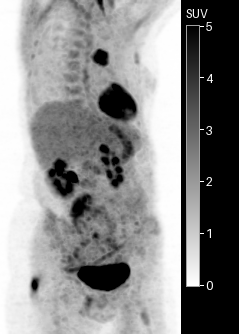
FDG PET of the trunk, maximum intensity projection, right anterior oblique view, rotated 45°, from the shoulders to the upper thighs; darker means more uptake.
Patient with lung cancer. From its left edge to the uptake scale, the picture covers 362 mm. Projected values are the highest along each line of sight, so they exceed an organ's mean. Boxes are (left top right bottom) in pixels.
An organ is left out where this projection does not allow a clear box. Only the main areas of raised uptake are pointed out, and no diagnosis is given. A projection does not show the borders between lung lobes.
[{"structure": "heart", "location": "(80 71 139 124)", "uptake": "peak above SUV 5, the top of the scale"}, {"structure": "left kidney", "location": "(94 138 127 196)", "uptake": "peak above SUV 5, the top of the scale"}, {"structure": "right kidney", "location": "(42 150 88 213)", "uptake": "peak above SUV 5, the top of the scale"}, {"structure": "urinary bladder", "location": "(67 257 132 292)", "uptake": "peak above SUV 5, the top of the scale"}]
A focus of increased uptake lies over the right gluteus maximus, at (30 278 38 291); peak above SUV 5, the top of the scale. There is a focus of increased uptake in the left lung field, in or next to the left upper lobe (peak above SUV 5, the top of the scale), at (91 48 109 66). Focal uptake in the lower neck, near the midline, at (95 0 104 12): peak above SUV 5, the top of the scale.
Further increased uptake at (91 233 99 238) (peak SUV 4.9 in this picture) lies outside the named organs, though on this projection it may overlap them.